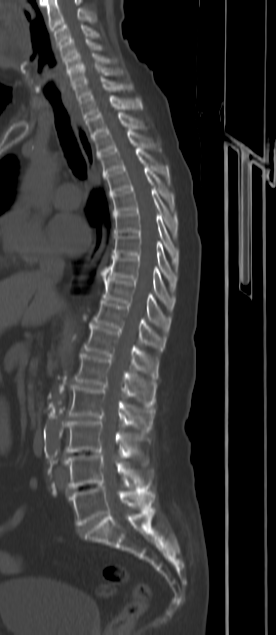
CT, side view through the middle of the spine, bone window.
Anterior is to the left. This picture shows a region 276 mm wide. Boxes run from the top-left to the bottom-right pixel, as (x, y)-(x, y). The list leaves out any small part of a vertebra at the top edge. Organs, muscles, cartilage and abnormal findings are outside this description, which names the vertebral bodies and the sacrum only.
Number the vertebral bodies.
C2: (46, 0)-(63, 30) (cut by the top edge). C3 at (55, 28)-(69, 41). C4 at (60, 42)-(75, 57). C5 at (66, 56)-(80, 69). The C6 vertebra is at (69, 68)-(84, 81). The C7 vertebra is at (74, 84)-(88, 97). T1 at (80, 99)-(97, 114). T2: (88, 118)-(104, 134). T3 at (95, 135)-(113, 151). The T4 vertebra is at (100, 153)-(122, 170). T5 at (106, 171)-(130, 190). T6 at (112, 191)-(137, 211). The T7 vertebra is at (115, 214)-(140, 232). T8 at (115, 236)-(140, 255). The T9 vertebra is at (110, 258)-(138, 277). T10: (105, 279)-(135, 302). T11: (98, 303)-(128, 328). The T12 vertebra is at (87, 327)-(118, 354). The L1 vertebra is at (77, 357)-(110, 384). L2: (71, 388)-(103, 415). L3: (68, 421)-(101, 451). The L4 vertebra is at (67, 455)-(102, 487). L5 at (72, 488)-(108, 523). Sacrum and coccyx: (85, 511)-(183, 620).